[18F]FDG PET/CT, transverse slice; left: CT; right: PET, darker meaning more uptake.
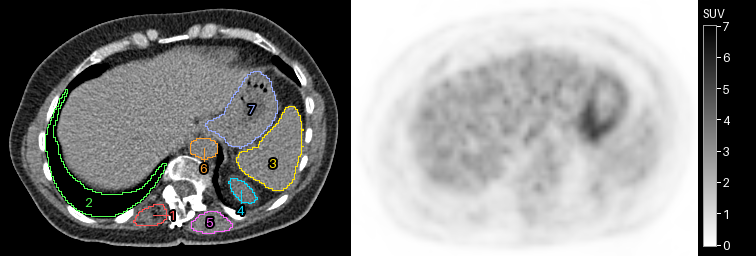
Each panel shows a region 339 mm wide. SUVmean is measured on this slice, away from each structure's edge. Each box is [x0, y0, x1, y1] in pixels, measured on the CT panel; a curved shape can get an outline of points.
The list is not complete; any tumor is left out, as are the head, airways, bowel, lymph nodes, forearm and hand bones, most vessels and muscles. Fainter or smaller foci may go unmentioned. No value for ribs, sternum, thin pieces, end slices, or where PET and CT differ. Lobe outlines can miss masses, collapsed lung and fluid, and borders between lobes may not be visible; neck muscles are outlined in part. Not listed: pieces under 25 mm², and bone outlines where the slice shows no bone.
Lower chest and upper abdomen.
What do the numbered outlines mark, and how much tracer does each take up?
1: right deep back muscles, SUVmean 0.7
2: right lower lobe, SUVmean 0.8
3: spleen, SUVmean 1.7
4: left kidney
5: left deep back muscles, SUVmean 0.9
6: aorta, SUVmean 1.9
7: stomach, SUVmean 3.2; within 1 cm of its outline or inside it: peak SUV 5.3 in this picture
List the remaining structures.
Liver: [56, 49, 247, 190]; SUVmean 2.2
Left lower lobe: [284, 67, 297, 80] and [219, 152, 221, 163]
Right middle lobe: outline 95,64 104,66 104,70 95,76 81,80 68,90 68,84 74,78 87,67
Left upper lobe: [275, 57, 289, 70]
Inferior vena cava: [171, 140, 175, 145]
Sternum: [167, 35, 187, 41]
Vertebrae (parts of two levels): [173, 155, 210, 213] and [164, 161, 174, 179] and [165, 184, 177, 196] and [164, 192, 179, 219]; SUVmean 2.0
Right ribs: [76, 54, 98, 73] and [47, 95, 58, 119] and [39, 132, 44, 150] and [44, 161, 50, 179] and [67, 204, 92, 222] and [115, 210, 133, 222]
Left ribs: [255, 34, 274, 50] and [293, 64, 304, 83] and [307, 97, 312, 111] and [305, 129, 311, 140] and [301, 155, 306, 170] and [270, 195, 287, 208] and [224, 208, 244, 219]